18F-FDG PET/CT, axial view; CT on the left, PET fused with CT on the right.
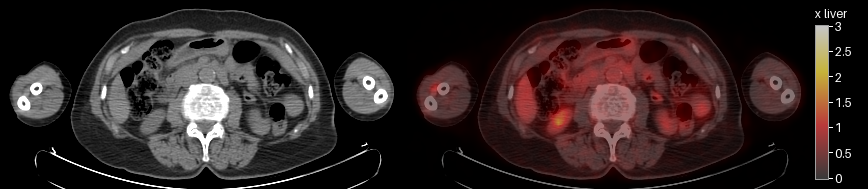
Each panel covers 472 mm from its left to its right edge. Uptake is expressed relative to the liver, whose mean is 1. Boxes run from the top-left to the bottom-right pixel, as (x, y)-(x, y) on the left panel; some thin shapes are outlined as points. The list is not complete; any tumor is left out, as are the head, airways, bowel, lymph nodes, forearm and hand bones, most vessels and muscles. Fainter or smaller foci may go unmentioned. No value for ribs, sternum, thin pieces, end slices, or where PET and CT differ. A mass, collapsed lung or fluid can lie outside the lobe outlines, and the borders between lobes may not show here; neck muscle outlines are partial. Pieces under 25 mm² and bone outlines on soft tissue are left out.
Abdominal level.
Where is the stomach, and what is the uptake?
At (173, 37)-(229, 62); mean uptake 0.6 times the liver's.
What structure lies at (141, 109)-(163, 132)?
Right kidney, mean uptake 1.3 times the liver's.
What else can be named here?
Right psoas: (167, 99)-(180, 126); mean uptake 0.3 times the liver's
Liver: (109, 77)-(129, 122); here 0.9 times the whole liver's mean
Inferior vena cava: (183, 74)-(196, 85)
Left rib: (309, 87)-(312, 98)
Aorta: (199, 67)-(215, 82); mean uptake 0.8 times the liver's
Right deep back muscles: (152, 137)-(200, 167); mean uptake 0.3 times the liver's
Right rib: (101, 87)-(105, 98)
Left deep back muscles: (211, 135)-(252, 167); mean uptake 0.3 times the liver's
Vertebrae (parts of two levels): (185, 85)-(227, 119) and (187, 123)-(195, 134) and (215, 123)-(223, 137) and outline (194, 129) (200, 132) (205, 139) (213, 130) (218, 133) (217, 136) (212, 137) (207, 143) (207, 160) (203, 159) (204, 150) (200, 139) (190, 134)
Left psoas: (229, 96)-(239, 126)